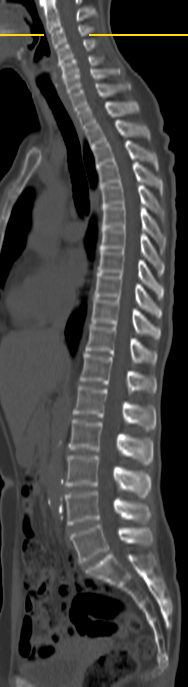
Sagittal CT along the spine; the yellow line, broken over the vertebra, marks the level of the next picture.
The slice is at C3.
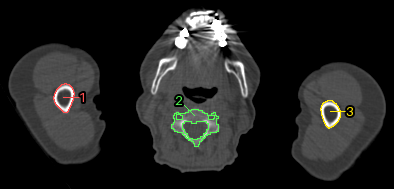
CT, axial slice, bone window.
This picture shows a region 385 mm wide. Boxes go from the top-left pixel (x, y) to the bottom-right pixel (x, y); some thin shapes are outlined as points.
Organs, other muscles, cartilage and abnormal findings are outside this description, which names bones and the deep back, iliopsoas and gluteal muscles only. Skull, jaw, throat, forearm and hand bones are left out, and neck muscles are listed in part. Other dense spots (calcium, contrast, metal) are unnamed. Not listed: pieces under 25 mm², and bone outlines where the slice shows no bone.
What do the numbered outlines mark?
1: right humerus
2: C3
3: left humerus